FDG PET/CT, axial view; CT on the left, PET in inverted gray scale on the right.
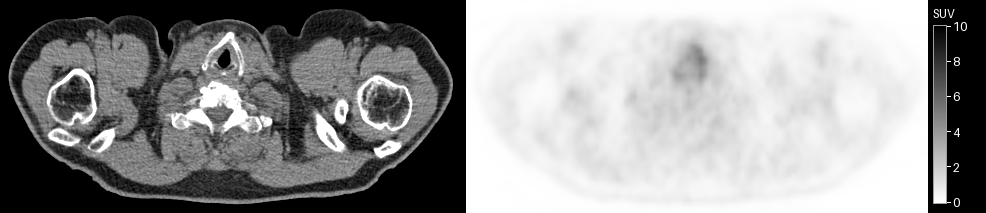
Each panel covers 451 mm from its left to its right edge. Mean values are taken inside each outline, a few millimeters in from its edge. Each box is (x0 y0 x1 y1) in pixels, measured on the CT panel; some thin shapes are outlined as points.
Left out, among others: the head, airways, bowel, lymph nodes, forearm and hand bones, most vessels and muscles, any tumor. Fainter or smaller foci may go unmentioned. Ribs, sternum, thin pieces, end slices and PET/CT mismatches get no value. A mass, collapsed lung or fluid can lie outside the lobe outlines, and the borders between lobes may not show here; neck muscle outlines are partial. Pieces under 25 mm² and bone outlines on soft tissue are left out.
The slice passes through the lower neck.
The left deep back muscles (part) are at (223 131 256 164), SUVmean about 1.4. The right deep back muscles (part) are at (177 128 207 162), SUVmean about 1.2. The left clavicle is at (315 114 344 151), SUVmean about 0.8. The right clavicle is at (89 129 116 151), SUVmean about 0.8. Left humerus (357 75 411 130): SUVmean about 0.5. Right humerus, (47 69 95 127), SUVmean about 0.3. Left scapula, (375 140 399 157) and (335 101 347 123), SUVmean about 0.7. Right scapula (49 126 78 145): SUVmean about 0.6. Vertebrae (parts of two levels) outline 210,83 239,91 239,108 246,113 242,121 222,133 223,123 234,112 232,107 200,107 199,100 185,104 201,97 200,89 and (247 103 255 108) and (190 109 213 132) and (173 113 190 128) and (242 116 261 132): SUVmean about 1.9. Left rib at (260 116 270 124).
A focus of increased uptake lies in the lower neck, left of the midline, in front of the spine, at (220 46 240 79); peak SUV 5.2 in this picture.